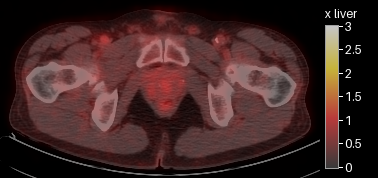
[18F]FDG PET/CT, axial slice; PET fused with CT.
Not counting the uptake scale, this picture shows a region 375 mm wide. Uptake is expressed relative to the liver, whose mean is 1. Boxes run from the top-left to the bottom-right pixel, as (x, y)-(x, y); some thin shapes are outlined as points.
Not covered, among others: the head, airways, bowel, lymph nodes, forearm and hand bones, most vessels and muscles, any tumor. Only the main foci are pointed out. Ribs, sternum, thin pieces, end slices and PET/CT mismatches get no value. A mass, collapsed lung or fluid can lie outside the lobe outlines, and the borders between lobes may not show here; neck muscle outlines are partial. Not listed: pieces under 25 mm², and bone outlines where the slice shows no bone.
The slice passes through the pelvis.
| Structure | Location | Uptake |
|---|---|---|
| left femoral artery | (216, 35)-(224, 43) | - |
| right femoral artery | (101, 36)-(106, 42) | - |
| left gluteus maximus | (178, 110)-(289, 156) | about 0.2 x liver |
| right gluteus maximus | (30, 102)-(146, 152) | about 0.3 x liver |
| left iliopsoas muscle | (231, 41)-(259, 61) | about 0.3 x liver |
| right iliopsoas muscle | (66, 43)-(90, 58) | about 0.4 x liver |
| left ischium | (208, 84)-(232, 126) | about 0.4 x liver |
| left pubis | (164, 37)-(188, 65) | about 0.5 x liver |
| right ischium | (92, 90)-(116, 130) | about 0.4 x liver |
| right pubis | (136, 37)-(161, 67) | about 0.6 x liver |
| left femur | (225, 61)-(295, 106) | about 0.2 x liver |
| right femur | (26, 62)-(99, 102) | about 0.3 x liver |